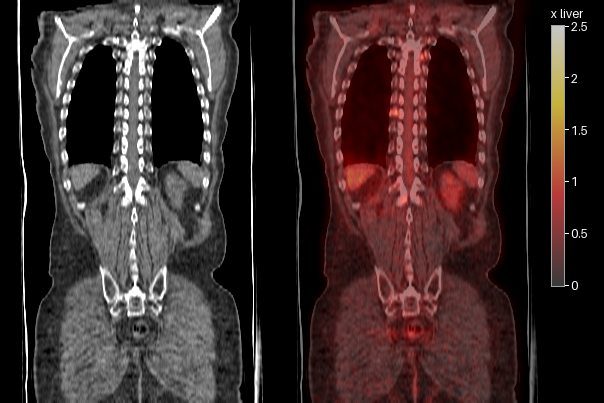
18F-FDG PET/CT, coronal slice; CT on the left, PET fused with CT on the right.
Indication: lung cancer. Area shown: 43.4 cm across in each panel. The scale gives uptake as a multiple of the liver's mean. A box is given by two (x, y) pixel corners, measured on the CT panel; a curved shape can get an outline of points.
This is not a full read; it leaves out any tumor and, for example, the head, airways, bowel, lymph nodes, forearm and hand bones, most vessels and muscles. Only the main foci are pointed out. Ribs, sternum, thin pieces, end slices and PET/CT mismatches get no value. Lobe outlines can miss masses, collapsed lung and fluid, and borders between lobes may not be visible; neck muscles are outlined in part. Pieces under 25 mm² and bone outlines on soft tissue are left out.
The plane lies in the back part of the trunk.
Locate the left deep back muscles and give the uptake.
At (138, 203)-(170, 290) and (138, 9)-(156, 36); mean uptake 0.3 times the liver's.
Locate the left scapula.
Outline (215, 9) (219, 9) (219, 15) (203, 34) (203, 43) (208, 53) (210, 69) (210, 90) (208, 90) (209, 69) (207, 56) (200, 37) (193, 30) (179, 30) (177, 25) (180, 25) (181, 28) (197, 28) (200, 31) (202, 25) (207, 24).
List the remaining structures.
Right ribs: (104, 37)-(115, 43) and (80, 47)-(91, 55) and (112, 50)-(120, 55) and (73, 62)-(80, 71) and (116, 62)-(121, 68) and (117, 78)-(122, 86) and (67, 81)-(74, 90) and (116, 91)-(122, 102) and (63, 94)-(69, 102) and (116, 106)-(121, 115) and (61, 109)-(66, 118) and (115, 125)-(120, 130) and (59, 128)-(64, 140) and (114, 144)-(118, 152) and (62, 150)-(66, 161) and (113, 169)-(118, 174) and (64, 181)-(69, 190) and (78, 203)-(83, 208)
Vertebrae (parts of 17 levels): (135, 6)-(139, 15) and (133, 19)-(137, 27) and (131, 31)-(138, 40) and (116, 37)-(151, 52) and (121, 53)-(132, 61) and (139, 53)-(148, 61) and (123, 62)-(129, 74) and (139, 62)-(145, 74) and (125, 78)-(128, 90) and (139, 81)-(143, 90) and (124, 97)-(127, 105) and (138, 97)-(142, 105) and (124, 109)-(128, 118) and (138, 112)-(142, 118) and (122, 122)-(127, 133) and (138, 125)-(142, 136) and (122, 137)-(126, 152) and (137, 141)-(143, 152) and (121, 156)-(126, 171) and (138, 156)-(143, 171) and (114, 178)-(131, 205) and (135, 178)-(148, 202) and (121, 197)-(124, 205) and (141, 197)-(146, 205) and (131, 206)-(137, 224) and (130, 228)-(134, 243) and (130, 250)-(134, 258) and (131, 262)-(136, 271)
Right ilium: (100, 266)-(118, 302); mean uptake 0.4 times the liver's
Right upper lobe: (80, 47)-(113, 77); mean uptake 0.3 times the liver's
Right scapula: outline (56, 19) (60, 19) (64, 30) (71, 37) (75, 37) (76, 34) (91, 34) (91, 36) (79, 36) (78, 40) (75, 40) (69, 47) (69, 52) (61, 69) (61, 86) (58, 96) (56, 91) (59, 69) (68, 41) (59, 25) (56, 24)
Right gluteus maximus: (62, 278)-(126, 402); mean uptake 0.3 times the liver's
Left upper lobe: (156, 41)-(192, 80); mean uptake 0.2 times the liver's
Left gluteus maximus: (146, 275)-(214, 402); mean uptake 0.3 times the liver's
Spleen: (179, 162)-(201, 186); mean uptake 0.7 times the liver's
Left ribs: (165, 28)-(176, 33) and (153, 37)-(160, 43) and (185, 50)-(192, 58) and (149, 50)-(154, 58) and (146, 66)-(152, 74) and (192, 69)-(198, 77) and (145, 78)-(151, 86) and (198, 84)-(203, 93) and (144, 91)-(150, 102) and (201, 100)-(208, 108) and (144, 106)-(150, 118) and (203, 112)-(208, 124) and (144, 125)-(151, 133) and (204, 131)-(209, 140) and (204, 153)-(208, 161) and (146, 166)-(152, 171) and (204, 178)-(208, 186) and (196, 203)-(199, 208)
Left lower lobe: (152, 66)-(202, 165); mean uptake 0.2 times the liver's
Liver: (73, 162)-(98, 190); mean uptake on this slice 1.0 times the whole liver's mean
Left ilium: (150, 266)-(165, 299); mean uptake 0.3 times the liver's
Left kidney: (167, 175)-(184, 205)
Sacrum: (111, 275)-(160, 315); mean uptake 0.4 times the liver's
Right deep back muscles: (89, 203)-(131, 290) and (115, 12)-(131, 36); mean uptake 0.4 times the liver's
Right lower lobe: (67, 72)-(115, 165); mean uptake 0.3 times the liver's